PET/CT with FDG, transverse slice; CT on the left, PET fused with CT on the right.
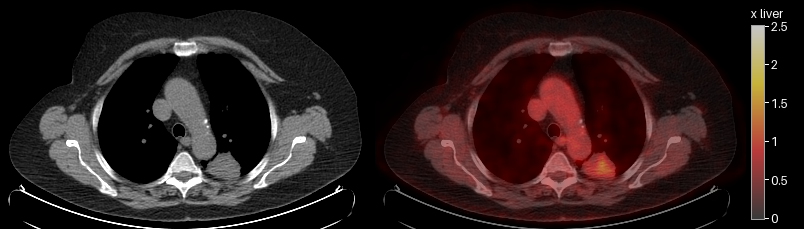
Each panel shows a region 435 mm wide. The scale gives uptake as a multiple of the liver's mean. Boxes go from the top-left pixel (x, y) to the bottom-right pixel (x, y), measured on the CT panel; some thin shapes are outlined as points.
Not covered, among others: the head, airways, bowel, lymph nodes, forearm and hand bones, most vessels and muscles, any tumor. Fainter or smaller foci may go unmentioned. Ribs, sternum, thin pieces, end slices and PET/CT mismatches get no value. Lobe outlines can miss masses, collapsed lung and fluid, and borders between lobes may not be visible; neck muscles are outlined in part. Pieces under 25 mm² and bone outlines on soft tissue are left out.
Chest.
The left upper lobe is at (198, 54) to (270, 174) and (202, 161) to (206, 165), mean uptake 0.2 times the liver's. Right upper lobe, (99, 55) to (176, 181), mean uptake 0.3 times the liver's. Aorta (166, 79) to (216, 158): mean uptake 0.8 times the liver's. Left deep back muscles (189, 185) to (215, 199): mean uptake 0.4 times the liver's. The right deep back muscles are at (152, 186) to (179, 200), mean uptake 0.4 times the liver's. The left scapula is at outline (300, 136) (301, 137) (304, 137) (304, 140) (301, 142) (297, 142) (293, 146) (291, 149) (293, 150) (292, 155) (284, 163) (275, 167) (267, 174) (266, 176) (266, 184) (265, 185) (259, 187) (255, 187) (254, 186) (255, 184) (260, 180) (265, 173) (276, 165) (283, 162) (289, 156) (292, 143) (294, 139) (296, 137) (299, 137). The right scapula is at outline (68, 140) (74, 140) (78, 143) (82, 160) (115, 190) (115, 194) (100, 190) (98, 178) (82, 164) (78, 149) (75, 146) (67, 145). Sternum: (174, 42) to (196, 55). Vertebrae (parts of two levels), (171, 152) to (196, 172) and (170, 178) to (177, 182) and (189, 178) to (197, 181) and (167, 179) to (200, 196), mean uptake 0.6 times the liver's. The right ribs are at (93, 101) to (101, 129) and (97, 153) to (115, 178) and (160, 168) to (171, 182). Left ribs at (270, 105) to (276, 137) and (246, 159) to (266, 181) and (197, 169) to (203, 178).